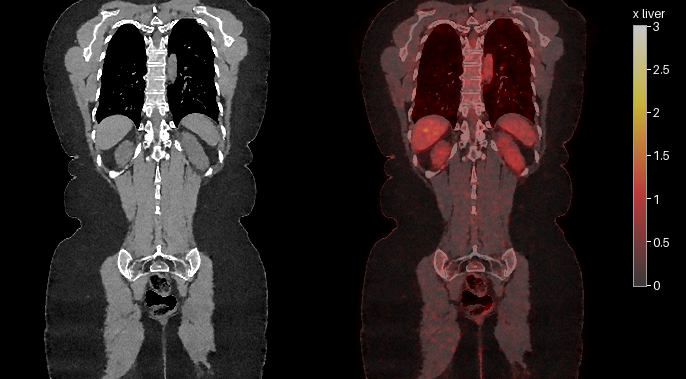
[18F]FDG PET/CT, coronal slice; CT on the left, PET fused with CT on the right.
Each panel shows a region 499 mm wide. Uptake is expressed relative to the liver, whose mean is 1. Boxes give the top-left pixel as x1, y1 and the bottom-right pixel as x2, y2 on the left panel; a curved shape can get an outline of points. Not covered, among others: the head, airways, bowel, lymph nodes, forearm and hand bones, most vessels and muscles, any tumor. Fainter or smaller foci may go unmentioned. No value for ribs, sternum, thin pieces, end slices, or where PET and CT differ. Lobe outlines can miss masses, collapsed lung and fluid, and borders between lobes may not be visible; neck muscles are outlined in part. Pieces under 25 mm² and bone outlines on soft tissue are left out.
The plane lies in the back part of the trunk.
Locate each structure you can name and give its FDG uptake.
| Structure | Location | Uptake |
|---|---|---|
| left kidney | x1=182 y1=131 x2=207 y2=168 | - |
| right kidney | x1=115 y1=140 x2=128 y2=160 | - |
| liver | x1=96 y1=114 x2=131 y2=148 | mean uptake on this slice 1.0 times the whole liver's mean |
| left lower lobe | x1=168 y1=56 x2=218 y2=124 | mean uptake 0.3 times the liver's |
| right lower lobe | x1=95 y1=48 x2=145 y2=127 | mean uptake 0.3 times the liver's |
| left upper lobe | x1=168 y1=19 x2=214 y2=75 | mean uptake 0.3 times the liver's |
| right upper lobe | x1=104 y1=23 x2=143 y2=63 | mean uptake 0.3 times the liver's |
| spleen | x1=182 y1=113 x2=219 y2=144 | mean uptake 0.8 times the liver's |
| aorta | x1=168 y1=53 x2=176 y2=82 | - |
| left deep back muscles | x1=161 y1=149 x2=196 y2=254 and x1=157 y1=6 x2=171 y2=22 | mean uptake 0.3 times the liver's |
| right deep back muscles | x1=118 y1=155 x2=154 y2=258 and x1=136 y1=9 x2=152 y2=24 | mean uptake 0.2 times the liver's |
| left gluteus maximus | x1=181 y1=256 x2=213 y2=359 | mean uptake 0.2 times the liver's |
| right gluteus maximus | x1=103 y1=255 x2=142 y2=377 | mean uptake 0.2 times the liver's |
| left ilium | x1=186 y1=248 x2=199 y2=274 | mean uptake 0.3 times the liver's |
| right ilium | x1=117 y1=248 x2=130 y2=277 | mean uptake 0.5 times the liver's |
| sacrum | outline 158,244 160,245 161,253 183,260 189,269 188,277 184,278 177,273 173,273 175,270 173,261 170,258 156,254 153,260 164,261 168,266 167,270 149,269 152,263 152,259 149,258 141,266 141,274 134,279 130,279 129,266 135,262 135,259 153,255 | mean uptake 0.3 times the liver's |
| left scapula | outline 199,6 204,6 208,13 217,16 221,20 221,29 233,39 229,45 224,43 224,35 222,34 218,21 209,14 204,12 198,13 196,8 | - |
| right scapula | outline 103,10 117,12 107,15 97,26 94,38 90,44 89,58 85,59 83,54 84,49 93,39 93,30 95,25 99,23 103,17 | - |
| vertebrae (parts of 14 levels) | x1=152 y1=6 x2=155 y2=10 and x1=151 y1=15 x2=160 y2=23 and x1=140 y1=23 x2=153 y2=30 and x1=158 y1=23 x2=168 y2=30 and x1=147 y1=38 x2=165 y2=49 and x1=147 y1=51 x2=165 y2=63 and x1=146 y1=64 x2=165 y2=75 and x1=145 y1=78 x2=165 y2=89 and x1=145 y1=91 x2=165 y2=104 and x1=146 y1=105 x2=153 y2=115 and x1=158 y1=105 x2=165 y2=114 and x1=160 y1=119 x2=168 y2=139 and x1=144 y1=120 x2=151 y2=140 and x1=164 y1=139 x2=170 y2=145 and x1=142 y1=140 x2=148 y2=147 and x1=151 y1=145 x2=165 y2=160 and x1=166 y1=154 x2=168 y2=158 and x1=146 y1=156 x2=148 y2=159 and x1=155 y1=165 x2=160 y2=180 and x1=154 y1=184 x2=159 y2=198 and x1=155 y1=206 x2=158 y2=213 | mean uptake 0.6 times the liver's |
| right ribs | x1=112 y1=20 x2=140 y2=28 and x1=105 y1=36 x2=111 y2=43 and x1=144 y1=36 x2=147 y2=43 and x1=99 y1=51 x2=104 y2=62 and x1=97 y1=70 x2=100 y2=80 and x1=96 y1=89 x2=99 y2=99 and x1=143 y1=105 x2=144 y2=110 and x1=92 y1=108 x2=95 y2=120 and x1=139 y1=124 x2=143 y2=129 and x1=92 y1=130 x2=93 y2=139 and x1=134 y1=144 x2=140 y2=157 and x1=96 y1=155 x2=100 y2=165 and x1=108 y1=171 x2=121 y2=178 | - |
| left ribs | x1=197 y1=19 x2=206 y2=25 and x1=168 y1=21 x2=175 y2=28 and x1=207 y1=33 x2=213 y2=40 and x1=164 y1=36 x2=167 y2=43 and x1=212 y1=48 x2=217 y2=57 and x1=214 y1=65 x2=217 y2=73 and x1=214 y1=83 x2=218 y2=95 and x1=218 y1=104 x2=221 y2=114 and x1=165 y1=104 x2=168 y2=112 and x1=169 y1=121 x2=173 y2=128 and x1=221 y1=126 x2=224 y2=139 and x1=175 y1=141 x2=180 y2=149 and x1=218 y1=151 x2=222 y2=162 and x1=205 y1=168 x2=211 y2=174 | - |